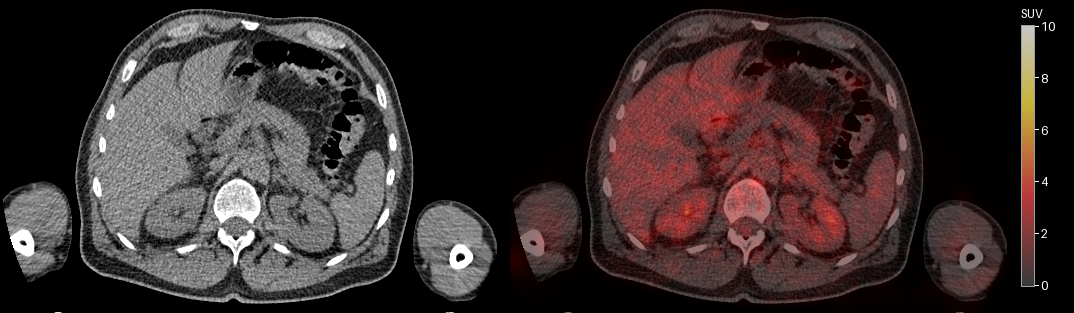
FDG PET/CT, transverse slice; left: CT; right: fused PET/CT.
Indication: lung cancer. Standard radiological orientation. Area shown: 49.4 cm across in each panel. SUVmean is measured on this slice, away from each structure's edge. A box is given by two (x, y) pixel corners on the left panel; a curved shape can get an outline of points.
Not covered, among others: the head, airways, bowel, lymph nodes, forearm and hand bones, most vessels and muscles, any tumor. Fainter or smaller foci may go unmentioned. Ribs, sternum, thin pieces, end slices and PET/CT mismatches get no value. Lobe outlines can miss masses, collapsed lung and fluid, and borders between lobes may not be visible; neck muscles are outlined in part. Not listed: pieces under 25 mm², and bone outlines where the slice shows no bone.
Abdomen.
Left adrenal gland at (272, 170)-(290, 188). Right adrenal gland at (206, 170)-(217, 177). The gallbladder is at (161, 124)-(188, 149). Left kidney, (269, 195)-(334, 251), SUVmean about 2.3, above the liver. Right kidney (144, 187)-(205, 237): SUVmean about 2.3, above the liver. Liver (101, 41)-(237, 239): SUVmean about 1.9. Pancreas outline (254, 101) (265, 101) (277, 107) (302, 127) (308, 141) (305, 165) (314, 170) (320, 182) (330, 190) (325, 199) (292, 185) (281, 171) (278, 155) (284, 151) (284, 140) (279, 131) (272, 131) (263, 123) (251, 123) (237, 134) (236, 131) (223, 134) (226, 127) (231, 126) (234, 115): SUVmean about 1.6, below the liver. Spleen, (331, 152)-(384, 248), SUVmean about 1.4, below the liver. Stomach (220, 58)-(262, 112): SUVmean about 1.4, below the liver. Aorta (240, 153)-(268, 179): SUVmean about 1.7, similar to the liver. The inferior vena cava is at (209, 155)-(227, 169). Portal and splenic vein: (217, 132)-(236, 146) and (272, 138)-(283, 154). Left deep back muscles, (241, 246)-(316, 288), SUVmean about 0.8. Right deep back muscles, (151, 247)-(228, 283), SUVmean about 0.8. The right psoas is at (204, 209)-(213, 228). Left humerus (450, 244)-(472, 269): SUVmean about 0.3. Right humerus, (11, 229)-(33, 255), SUVmean about 0.9. Vertebrae (parts of two levels) (214, 178)-(259, 222) and (218, 227)-(223, 237) and (248, 229)-(254, 239) and (221, 235)-(250, 263): SUVmean about 2.2. Right ribs: (123, 62)-(134, 80) and (107, 104)-(113, 119) and (100, 136)-(105, 149) and (94, 178)-(100, 195) and (118, 233)-(133, 248) and (175, 246)-(194, 251). Left ribs at (377, 84)-(385, 106) and (389, 133)-(394, 149) and (388, 169)-(393, 183) and (378, 209)-(388, 226) and (274, 244)-(290, 252) and (328, 253)-(345, 265).
On PET there is increased uptake at (176, 208)-(181, 213), in or next to the right kidney (peak SUV 4.4 in this picture).